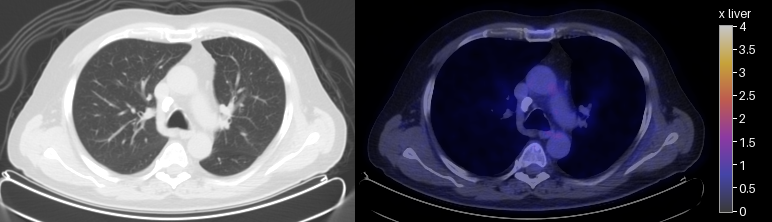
PET/CT with FDG, axial slice (lung window); CT on the left, PET fused with CT on the right.
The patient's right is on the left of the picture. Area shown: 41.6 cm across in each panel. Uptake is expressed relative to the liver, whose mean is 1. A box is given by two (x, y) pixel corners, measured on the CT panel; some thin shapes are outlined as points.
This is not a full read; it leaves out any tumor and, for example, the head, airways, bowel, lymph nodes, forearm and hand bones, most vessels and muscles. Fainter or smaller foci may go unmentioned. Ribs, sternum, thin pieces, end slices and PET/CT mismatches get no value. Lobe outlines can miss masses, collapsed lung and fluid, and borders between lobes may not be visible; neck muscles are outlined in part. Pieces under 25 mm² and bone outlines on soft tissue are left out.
Thoracic level.
Left lower lobe, (199, 148)-(256, 176), mean uptake 0.2 times the liver's. Right lower lobe: outline (165, 144) (142, 170) (133, 173) (111, 170) (116, 165). Left upper lobe (202, 37)-(285, 157): mean uptake 0.2 times the liver's. Right upper lobe, (73, 39)-(191, 168), mean uptake 0.2 times the liver's. The aorta is at (167, 66)-(196, 94) and (188, 132)-(211, 158), mean uptake 0.8 times the liver's. Pulmonary artery at (193, 96)-(212, 125). Left deep back muscles, (178, 181)-(206, 196), mean uptake 0.3 times the liver's. Right deep back muscles (142, 180)-(169, 195): mean uptake 0.4 times the liver's. Left scapula at outline (312, 133) (316, 133) (318, 136) (314, 142) (305, 145) (295, 155) (267, 172) (275, 164) (296, 152). Right scapula at outline (49, 148) (53, 149) (69, 168) (82, 175) (92, 177) (102, 186) (87, 177) (71, 171) (56, 158) (47, 157) (44, 153). Sternum: (166, 28)-(194, 41). The vertebrae (parts of two levels) are at (160, 143)-(186, 167) and (156, 173)-(189, 187) and (159, 173)-(167, 177), mean uptake 0.7 times the liver's. The right ribs are at (99, 37)-(114, 47) and (65, 80)-(74, 118) and outline (82, 157) (104, 170) (110, 177) (117, 181) (109, 180) (94, 172) and (148, 161)-(160, 175). Left ribs: (238, 35)-(262, 47) and (275, 58)-(289, 80) and (279, 107)-(291, 140) and (221, 175)-(249, 184).